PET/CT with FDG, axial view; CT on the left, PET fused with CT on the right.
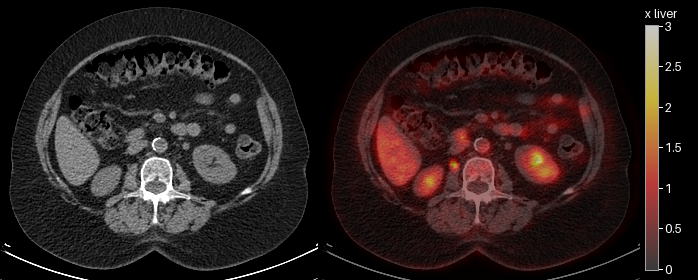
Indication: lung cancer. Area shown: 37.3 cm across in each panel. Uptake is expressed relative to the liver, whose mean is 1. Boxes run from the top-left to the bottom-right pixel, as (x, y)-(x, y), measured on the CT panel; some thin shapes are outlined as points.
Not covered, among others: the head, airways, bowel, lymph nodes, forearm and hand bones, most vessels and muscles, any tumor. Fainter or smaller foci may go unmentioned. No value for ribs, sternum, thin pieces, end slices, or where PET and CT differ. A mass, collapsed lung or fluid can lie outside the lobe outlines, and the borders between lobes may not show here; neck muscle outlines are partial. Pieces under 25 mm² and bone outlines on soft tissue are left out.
Abdominal level.
Anatomy and uptake:
- Left kidney: (193, 145)-(237, 184); mean uptake 1.1 times the liver's
- Right kidney: (90, 165)-(120, 195); mean uptake 1.2 times the liver's
- Liver: (54, 115)-(98, 185); mean uptake on this slice 1.0 times the whole liver's mean
- Aorta: (152, 137)-(167, 151)
- Inferior vena cava: (127, 140)-(146, 153)
- Left deep back muscles: (160, 200)-(207, 231); mean uptake 0.3 times the liver's
- Right deep back muscles: (106, 201)-(151, 232); mean uptake 0.3 times the liver's
- Left psoas: (176, 167)-(188, 190)
- Right psoas: (125, 165)-(136, 188)
- Vertebra: outline (153, 157) (167, 160) (171, 168) (172, 188) (189, 197) (168, 200) (160, 197) (156, 203) (156, 222) (153, 222) (154, 203) (150, 197) (144, 199) (128, 196) (140, 189) (143, 164); mean uptake 0.7 times the liver's
- Left rib: (243, 189)-(249, 193)
Increased uptake in or close to the left kidney lies at (211, 155)-(219, 165); peak uptake 2.6 times the liver's mean.